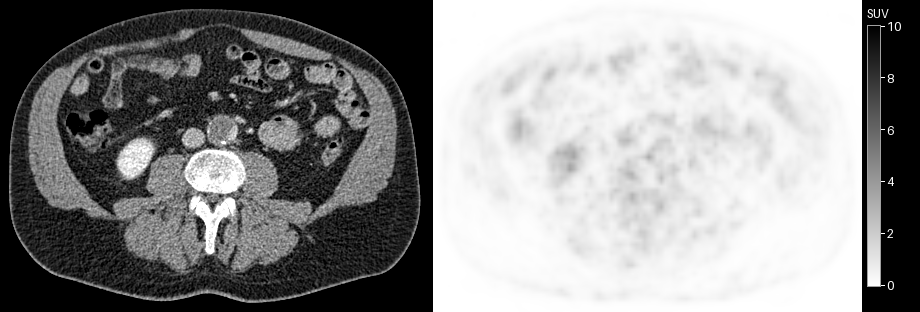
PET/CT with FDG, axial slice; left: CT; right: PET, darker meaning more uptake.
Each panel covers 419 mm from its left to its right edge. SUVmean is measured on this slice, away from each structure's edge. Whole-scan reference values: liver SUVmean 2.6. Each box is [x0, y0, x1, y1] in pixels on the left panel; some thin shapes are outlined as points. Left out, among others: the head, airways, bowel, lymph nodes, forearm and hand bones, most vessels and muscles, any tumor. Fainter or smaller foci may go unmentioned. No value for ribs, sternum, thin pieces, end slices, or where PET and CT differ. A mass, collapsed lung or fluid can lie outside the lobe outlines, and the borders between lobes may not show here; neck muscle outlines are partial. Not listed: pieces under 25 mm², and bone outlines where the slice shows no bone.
Abdomen.
[{"structure": "right kidney", "location": "[117, 139, 153, 178]", "uptake": "SUVmean 2.5, similar to the liver"}, {"structure": "aorta", "location": "[206, 116, 237, 143]", "uptake": "SUVmean 0.9, well below the liver"}, {"structure": "inferior vena cava", "location": "[181, 128, 203, 147]", "uptake": "SUVmean 2.1, below the liver"}, {"structure": "left deep back muscles", "location": "[220, 213, 291, 267]", "uptake": "SUVmean 0.7"}, {"structure": "right deep back muscles", "location": "[127, 211, 200, 267]", "uptake": "SUVmean 0.7"}, {"structure": "left psoas", "location": "[244, 153, 276, 200]", "uptake": "SUVmean 0.8"}, {"structure": "right psoas", "location": "[146, 154, 183, 197]", "uptake": "SUVmean 0.7"}, {"structure": "vertebrae (parts of two levels)", "location": "[184, 150, 245, 192] and [189, 196, 199, 209] and [226, 198, 236, 215] and [195, 202, 228, 252]", "uptake": "SUVmean 1.6"}]